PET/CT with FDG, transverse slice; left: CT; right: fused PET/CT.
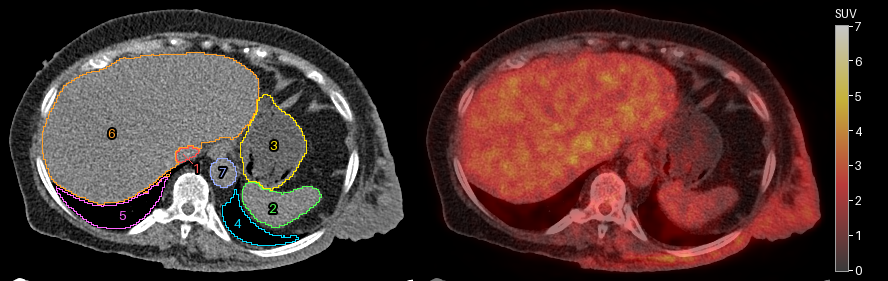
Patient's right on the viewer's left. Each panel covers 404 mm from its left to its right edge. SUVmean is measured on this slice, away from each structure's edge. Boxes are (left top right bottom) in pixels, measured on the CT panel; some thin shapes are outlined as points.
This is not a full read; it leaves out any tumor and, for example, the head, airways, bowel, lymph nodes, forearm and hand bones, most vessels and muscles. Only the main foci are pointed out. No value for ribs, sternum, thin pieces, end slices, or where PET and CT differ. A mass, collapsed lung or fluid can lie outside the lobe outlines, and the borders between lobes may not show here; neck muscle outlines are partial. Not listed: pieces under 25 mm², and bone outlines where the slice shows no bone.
Level of the lung bases and upper abdomen.
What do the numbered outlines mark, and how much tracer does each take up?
1: inferior vena cava
2: spleen, SUVmean 2.0, below the liver
3: stomach, SUVmean 1.1, well below the liver
4: left lower lobe, SUVmean 1.2, below the liver
5: right lower lobe, SUVmean 1.0, well below the liver
6: liver, SUVmean 2.8
7: aorta, SUVmean 2.4, similar to the liver
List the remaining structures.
Left deep back muscles: (190 226 232 256); SUVmean 1.6
Right deep back muscles: (142 223 179 244); SUVmean 1.3
Vertebrae (parts of two levels): (157 172 209 228) and (182 225 189 238); SUVmean 2.2
Right ribs: (42 88 56 111) and (37 157 67 211) and (128 209 163 233)
Left ribs: (331 91 350 117) and (347 151 358 190) and (207 204 230 241) and outline 322,229 318,238 292,251 279,254 259,254 251,251 272,251 306,239